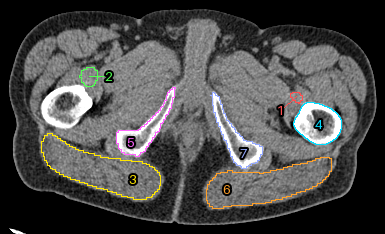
CT, axial slice, soft-tissue window.
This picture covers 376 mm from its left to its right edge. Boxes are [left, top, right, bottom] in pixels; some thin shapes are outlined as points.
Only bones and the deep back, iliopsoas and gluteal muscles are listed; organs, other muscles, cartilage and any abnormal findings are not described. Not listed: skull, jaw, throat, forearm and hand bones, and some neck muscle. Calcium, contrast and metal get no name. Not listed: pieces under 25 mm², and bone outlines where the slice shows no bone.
The slice passes through the pelvis.
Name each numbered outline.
1: left iliopsoas
2: right iliopsoas
3: right gluteus maximus
4: left femur
5: right inferior pubic (ischiopubic) ramus and ischium
6: left gluteus maximus
7: left inferior pubic (ischiopubic) ramus and ischium
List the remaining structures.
Right femur: [41, 85, 91, 128]